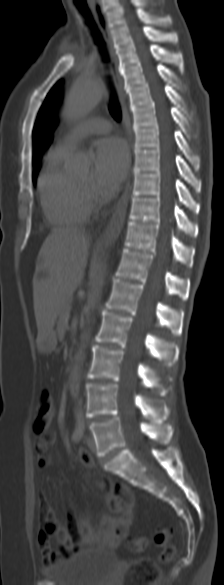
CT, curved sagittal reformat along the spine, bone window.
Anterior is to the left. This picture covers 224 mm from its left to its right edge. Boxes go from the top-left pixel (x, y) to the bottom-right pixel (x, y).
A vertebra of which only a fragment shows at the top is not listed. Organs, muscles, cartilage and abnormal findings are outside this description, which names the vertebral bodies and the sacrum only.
The vertebral bodies shown are:
C7: (102, 0) to (110, 8) (only partly shown)
T1: (107, 9) to (122, 23)
T2: (112, 27) to (128, 44)
T3: (117, 46) to (136, 65)
T4: (123, 66) to (143, 86)
T5: (128, 87) to (151, 105)
T6: (134, 108) to (156, 125)
T7: (135, 129) to (158, 146)
T8: (135, 150) to (158, 170)
T9: (134, 174) to (159, 194)
T10: (130, 198) to (158, 219)
T11: (126, 224) to (156, 248)
T12: (118, 252) to (151, 278)
L1: (108, 282) to (140, 311)
L2: (98, 312) to (129, 343)
L3: (90, 346) to (122, 377)
L4: (87, 384) to (116, 413)
L5: (91, 418) to (123, 453)
Sacrum and coccyx: (104, 447) to (201, 572)